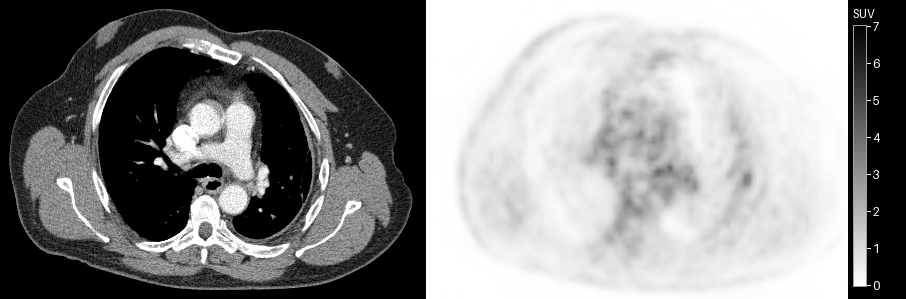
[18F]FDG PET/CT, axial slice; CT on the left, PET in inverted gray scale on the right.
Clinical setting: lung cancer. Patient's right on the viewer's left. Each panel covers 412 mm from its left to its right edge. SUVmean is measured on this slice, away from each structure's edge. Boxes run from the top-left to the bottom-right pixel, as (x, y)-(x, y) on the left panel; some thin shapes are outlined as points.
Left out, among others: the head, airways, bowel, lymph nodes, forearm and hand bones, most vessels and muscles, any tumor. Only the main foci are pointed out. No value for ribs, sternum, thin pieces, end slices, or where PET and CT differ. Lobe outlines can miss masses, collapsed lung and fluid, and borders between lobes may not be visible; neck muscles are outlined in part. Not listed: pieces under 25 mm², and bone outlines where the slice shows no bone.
Chest.
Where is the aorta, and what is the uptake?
At (191, 103)-(220, 134) and (218, 185)-(247, 213); mean SUV 2.0.
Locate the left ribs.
At (283, 82)-(319, 139) and (320, 162)-(328, 190) and (303, 199)-(322, 230) and outline (222, 222) (243, 243) (266, 248) (285, 247) (274, 256) (249, 255) (237, 248) (220, 231).
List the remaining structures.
Left paraspinal muscles: (209, 246)-(240, 265); mean SUV 1.0
Sternum: (208, 44)-(241, 64)
Vertebrae (parts of two levels): (198, 195)-(216, 205) and outline (194, 203) (208, 211) (217, 211) (216, 231) (233, 243) (234, 251) (226, 250) (217, 242) (192, 242) (175, 250) (174, 246) (194, 230) (191, 211) and (201, 248)-(207, 261)
Lower lobe of the right lung: (124, 180)-(194, 241); mean SUV 0.6
Left scapula: outline (349, 201) (359, 202) (360, 206) (344, 217) (337, 231) (326, 240) (296, 255) (297, 251) (319, 242) (335, 230)
Upper lobe of the right lung: (100, 48)-(217, 218); mean SUV 0.5
Right scapula: outline (59, 178) (70, 180) (76, 208) (98, 233) (108, 239) (107, 241) (79, 217) (73, 207) (71, 195) (57, 183)
Right paraspinal muscles: (169, 246)-(199, 265); mean SUV 0.9
Upper lobe of the left lung: (234, 74)-(311, 241); mean SUV 0.6
Right ribs: outline (121, 66) (123, 68) (106, 97) (99, 122) (92, 130) (92, 120) (98, 100) (112, 75) and (94, 172)-(110, 211) and outline (189, 221) (190, 230) (165, 250) (149, 250) (138, 245) (168, 240) (179, 234)
Pulmonary artery: outline (235, 97) (251, 112) (248, 159) (253, 176) (248, 181) (238, 178) (231, 166) (219, 159) (180, 158) (204, 143) (217, 143) (224, 138) (226, 111); mean SUV 2.3
A focus of increased uptake lies in the chest, left of the midline, next to the pulmonary artery, at (227, 171)-(231, 177); SUV up to 3.6 here.